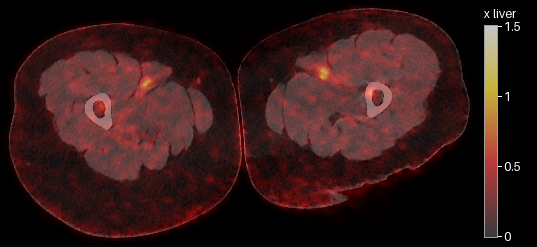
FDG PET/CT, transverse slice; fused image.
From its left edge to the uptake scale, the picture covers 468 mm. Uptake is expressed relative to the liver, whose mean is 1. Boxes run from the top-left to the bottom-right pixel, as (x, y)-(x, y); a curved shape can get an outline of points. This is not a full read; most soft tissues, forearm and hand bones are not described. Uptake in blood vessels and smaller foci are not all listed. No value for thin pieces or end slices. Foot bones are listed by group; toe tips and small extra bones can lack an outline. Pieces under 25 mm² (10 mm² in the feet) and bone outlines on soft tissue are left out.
Thighs.
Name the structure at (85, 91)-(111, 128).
Right femur, about 0.3 x liver.
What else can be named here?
Left femur: (364, 80)-(392, 116); about 0.3 x liver